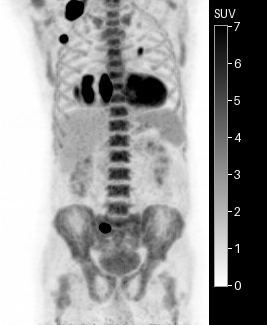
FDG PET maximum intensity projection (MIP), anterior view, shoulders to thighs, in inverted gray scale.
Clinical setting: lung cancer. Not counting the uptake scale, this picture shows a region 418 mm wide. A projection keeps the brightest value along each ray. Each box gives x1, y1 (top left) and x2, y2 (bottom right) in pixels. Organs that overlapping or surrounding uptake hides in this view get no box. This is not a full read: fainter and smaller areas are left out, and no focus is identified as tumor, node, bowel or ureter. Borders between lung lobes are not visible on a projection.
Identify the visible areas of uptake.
Heart x1=91 y1=67 x2=170 y2=112: peak above the display maximum of SUV 7. Liver, x1=55 y1=107 x2=152 y2=184, around SUV 2.3 as projected. Spleen, x1=136 y1=107 x2=185 y2=154, around SUV 2.5 as projected. The left kidney is at x1=139 y1=130 x2=175 y2=191, SUV up to 4.4 here. Right kidney x1=64 y1=154 x2=98 y2=202: SUV up to 4.3 here. Bladder x1=91 y1=247 x2=142 y2=285: SUV up to 5.1 here.
Increased uptake in the chest covers x1=72 y1=70 x2=125 y2=107 (peak above the display maximum of SUV 7). An area of increased uptake lies in the chest, covering x1=97 y1=37 x2=129 y2=60; peak above the display maximum of SUV 7. There is a focus of increased uptake in the lower neck, right of the midline (peak above the display maximum of SUV 7), at x1=64 y1=0 x2=89 y2=23. Focal uptake in the chest, right of the midline, at x1=58 y1=33 x2=69 y2=46: peak above the display maximum of SUV 7. A focus of increased uptake lies in the left lung field, in or next to the upper lobe of the left lung, at x1=136 y1=46 x2=144 y2=58; peak above the display maximum of SUV 7. An area of increased uptake lies at the levels from the lower neck down to the chest, near the midline, covering x1=101 y1=0 x2=123 y2=30; SUV up to 6.1 here.
Further areas of uptake project over the abdomen or pelvis at x1=98 y1=222 x2=111 y2=233; peak above the display maximum of SUV 7.